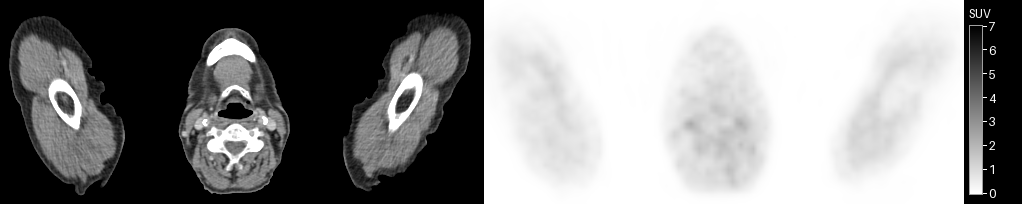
[18F]FDG PET/CT, axial view; CT on the left, PET in inverted gray scale on the right.
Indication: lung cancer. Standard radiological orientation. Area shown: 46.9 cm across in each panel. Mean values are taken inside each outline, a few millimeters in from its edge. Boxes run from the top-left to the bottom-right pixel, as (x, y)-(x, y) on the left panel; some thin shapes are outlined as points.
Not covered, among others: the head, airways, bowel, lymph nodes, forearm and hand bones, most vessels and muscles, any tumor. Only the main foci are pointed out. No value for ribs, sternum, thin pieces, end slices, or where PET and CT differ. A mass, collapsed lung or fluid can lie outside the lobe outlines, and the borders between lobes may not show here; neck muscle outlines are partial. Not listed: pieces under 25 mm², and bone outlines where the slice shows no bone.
Level of the middle cervical spine.
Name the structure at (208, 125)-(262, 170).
Cervical vertebra, SUVmean 1.4.
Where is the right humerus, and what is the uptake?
At (49, 78)-(81, 129); SUVmean 0.8.
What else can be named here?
Left humerus: (387, 72)-(422, 132); SUVmean 0.6